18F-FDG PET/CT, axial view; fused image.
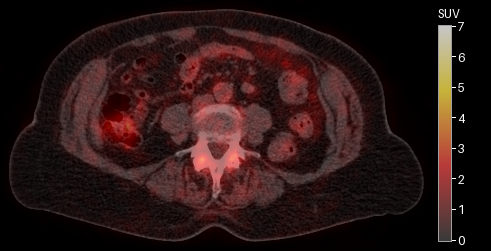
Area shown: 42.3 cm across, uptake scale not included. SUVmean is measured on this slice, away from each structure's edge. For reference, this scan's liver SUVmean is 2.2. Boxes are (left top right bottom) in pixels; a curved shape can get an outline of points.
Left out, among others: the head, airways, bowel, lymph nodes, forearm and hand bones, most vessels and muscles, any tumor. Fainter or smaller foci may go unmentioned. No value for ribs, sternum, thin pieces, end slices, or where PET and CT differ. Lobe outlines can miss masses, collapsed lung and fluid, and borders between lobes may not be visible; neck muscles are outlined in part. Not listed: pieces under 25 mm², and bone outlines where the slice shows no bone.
Abdominal level.
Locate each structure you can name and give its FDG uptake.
Outlined structures:
- Aorta: (214 82 233 101); SUVmean 1.4, below the liver
- Inferior vena cava: (192 93 213 109)
- Left deep back muscles: (223 167 280 208); SUVmean 0.9
- Right deep back muscles: (149 164 210 205); SUVmean 0.8
- Left psoas: (244 106 270 141); SUVmean 0.7
- Right psoas: (163 106 190 140); SUVmean 0.6
- Vertebrae (parts of two levels): (198 104 237 115) and outline 200,132 238,133 239,146 259,154 258,157 240,157 236,165 233,160 228,163 222,170 216,195 211,170 204,165 205,157 202,155 194,164 189,152 177,154 195,146 and (198 156 205 168); SUVmean 1.8